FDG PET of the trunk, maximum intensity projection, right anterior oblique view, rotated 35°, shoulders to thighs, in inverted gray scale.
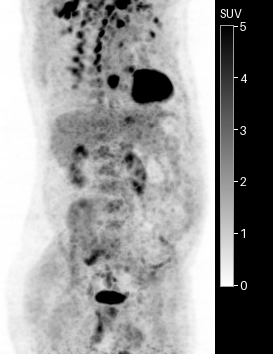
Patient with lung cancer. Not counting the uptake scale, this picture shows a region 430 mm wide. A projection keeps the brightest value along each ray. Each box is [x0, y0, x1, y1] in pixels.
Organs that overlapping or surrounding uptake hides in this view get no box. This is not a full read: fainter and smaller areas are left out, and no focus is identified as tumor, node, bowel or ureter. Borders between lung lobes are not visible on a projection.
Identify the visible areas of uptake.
Heart, [101, 62, 175, 110], peak above SUV 5, the top of the scale. The liver is at [49, 105, 169, 171], projected value about SUV 2.3. Right kidney, [62, 136, 94, 195], peak above SUV 5, the top of the scale. Left kidney, [118, 143, 151, 200], peak above SUV 5, the top of the scale. The urinary bladder is at [92, 287, 131, 309], peak above SUV 5, the top of the scale.
A focus of increased uptake lies in the left lung field, in or next to the left lower lobe, at [105, 73, 120, 91]; peak above SUV 5, the top of the scale. An area of increased uptake lies in the lower neck, right of the midline, covering [51, 0, 83, 21]; peak above SUV 5, the top of the scale. An area of increased uptake lies in the lower neck, left of the midline, covering [104, 0, 133, 10]; peak above SUV 5, the top of the scale. Focal uptake in the lower neck, left of the midline, at [135, 1, 152, 12]: peak above SUV 5, the top of the scale. A focus of increased uptake lies in the chest, left of the midline, at [109, 10, 131, 32]; peak above SUV 5, the top of the scale. An area of increased uptake lies in the chest, left of the midline, covering [92, 9, 113, 75]; peak above SUV 5, the top of the scale.
Further areas of uptake project over the abdomen or pelvis at [84, 250, 99, 266] and [96, 325, 102, 333]; highest among them: peak above SUV 5, the top of the scale.